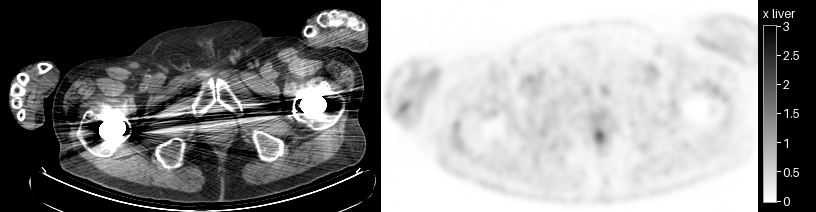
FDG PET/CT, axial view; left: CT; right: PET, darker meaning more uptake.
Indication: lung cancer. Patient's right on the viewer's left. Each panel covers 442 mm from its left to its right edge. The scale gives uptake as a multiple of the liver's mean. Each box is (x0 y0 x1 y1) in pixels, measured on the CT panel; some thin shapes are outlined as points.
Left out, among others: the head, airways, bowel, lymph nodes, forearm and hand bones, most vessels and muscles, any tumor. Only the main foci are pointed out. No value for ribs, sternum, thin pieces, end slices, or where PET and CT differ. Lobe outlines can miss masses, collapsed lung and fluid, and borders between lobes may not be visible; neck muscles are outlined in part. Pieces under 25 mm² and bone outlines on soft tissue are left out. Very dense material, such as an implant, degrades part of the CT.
The slice passes through the pelvis.
[{"structure": "left gluteus maximus", "location": "(244 134 338 184)", "uptake": "about 0.3 x liver"}, {"structure": "right gluteus maximus", "location": "(103 158 202 190)", "uptake": "about 0.4 x liver"}, {"structure": "left ischium", "location": "(251 130 283 161)", "uptake": "about 0.3 x liver"}, {"structure": "left pubis", "location": "(216 78 241 111)", "uptake": "about 0.5 x liver"}, {"structure": "left ischiopubic ramus", "location": "(238 118 252 124)"}, {"structure": "right pelvic bone", "location": "(155 137 184 169)", "uptake": "about 0.4 x liver"}, {"structure": "right pubis", "location": "(191 74 215 113)", "uptake": "about 0.4 x liver"}, {"structure": "left femur", "location": "(293 92 342 129)", "uptake": "about 0.0 x liver"}, {"structure": "right femur", "location": "(76 110 126 157)", "uptake": "about 0.2 x liver"}]